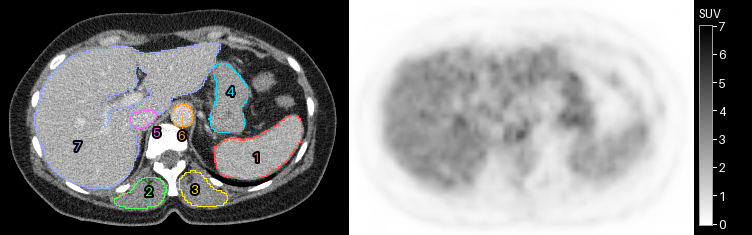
PET/CT with FDG, axial view; left: CT; right: PET, darker meaning more uptake.
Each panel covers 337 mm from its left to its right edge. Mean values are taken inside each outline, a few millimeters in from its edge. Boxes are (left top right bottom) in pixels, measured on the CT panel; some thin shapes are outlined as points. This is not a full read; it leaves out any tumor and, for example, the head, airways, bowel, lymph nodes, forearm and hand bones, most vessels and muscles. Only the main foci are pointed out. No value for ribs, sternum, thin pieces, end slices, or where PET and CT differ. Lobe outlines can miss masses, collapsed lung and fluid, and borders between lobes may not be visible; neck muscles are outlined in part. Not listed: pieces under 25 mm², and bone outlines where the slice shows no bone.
The slice passes through the abdomen.
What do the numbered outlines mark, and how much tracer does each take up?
1: spleen, SUVmean 2.3, below the liver
2: right deep back muscles, SUVmean 0.7
3: left deep back muscles, SUVmean 0.7
4: stomach, SUVmean 3.2, similar to the liver
5: inferior vena cava, SUVmean 2.5, similar to the liver
6: aorta, SUVmean 2.2, below the liver
7: liver, SUVmean 2.8
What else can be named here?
Right adrenal gland: (136 129 144 145)
Left lower lobe: (222 180 257 185)
Portal and splenic vein: outline 133,92 140,92 141,99 130,105 114,106 108,109 105,125 102,115 104,104
Vertebrae (parts of two levels): (147 124 186 155) and (154 163 161 168) and outline 181,164 184,164 184,168 175,178 176,194 170,196 168,194 170,184 160,172 154,169 163,167 170,170; SUVmean 3.4
Right ribs: (50 55 64 68) and (31 92 38 106) and (33 136 41 155) and (67 183 87 192) and (117 184 129 191)
Left ribs: (288 58 300 69) and (307 98 313 114) and (296 143 306 162) and (210 178 221 185) and (248 181 270 191)